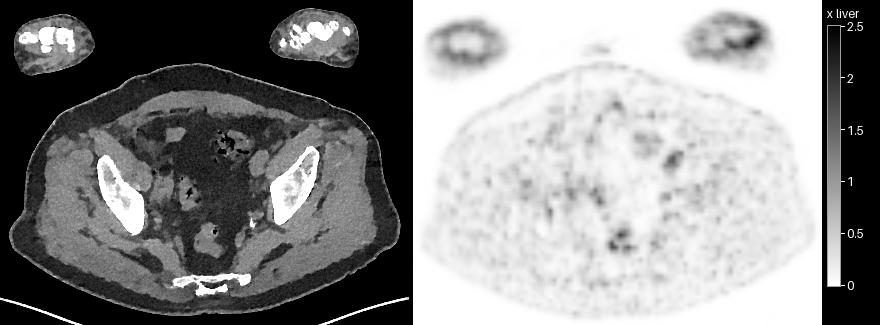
FDG PET/CT, axial slice; left: CT; right: PET, darker meaning more uptake.
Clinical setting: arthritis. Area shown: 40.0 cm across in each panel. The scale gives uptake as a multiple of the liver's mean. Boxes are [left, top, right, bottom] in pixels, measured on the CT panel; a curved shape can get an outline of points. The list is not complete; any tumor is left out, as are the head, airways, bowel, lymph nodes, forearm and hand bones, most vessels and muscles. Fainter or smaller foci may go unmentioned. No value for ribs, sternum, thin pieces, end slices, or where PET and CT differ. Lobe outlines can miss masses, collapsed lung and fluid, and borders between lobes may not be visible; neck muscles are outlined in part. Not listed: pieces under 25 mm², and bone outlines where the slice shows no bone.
The slice passes through the pelvis.
Anatomy and uptake:
- Left external iliac artery: [259, 150, 268, 160]
- Right external iliac artery: [154, 179, 162, 197]
- Left external iliac vein: [249, 153, 264, 177]
- Right iliac vein: [162, 178, 172, 197]
- Left gluteus maximus: outline 365,210 369,211 372,221 372,234 367,240 278,286 265,291 253,286 254,279 291,248 318,241; mean uptake 0.2 times the liver's
- Right gluteus maximus: outline 46,216 54,224 164,276 172,285 172,295 156,297 63,260 43,241 40,224; mean uptake 0.3 times the liver's
- Left gluteus medius: [290, 147, 365, 240]; mean uptake 0.2 times the liver's
- Right gluteus medius: [46, 158, 99, 234]; mean uptake 0.2 times the liver's
- Left gluteus minimus: outline 326,147 338,151 332,180 315,207 309,214 302,215 300,211 319,181; mean uptake 0.2 times the liver's
- Right gluteus minimus: outline 82,151 90,158 91,177 99,197 121,225 119,229 94,212 77,183 74,162; mean uptake 0.2 times the liver's
- Left iliopsoas: outline 313,124 321,131 318,140 303,147 282,172 268,177 266,161 299,131; mean uptake 0.3 times the liver's
- Right iliopsoas: [94, 135, 148, 189]; mean uptake 0.2 times the liver's
- Left ilium: [270, 146, 319, 225]; mean uptake 0.4 times the liver's
- Right ilium: [97, 155, 143, 234]; mean uptake 0.5 times the liver's
- Sacrum: [174, 275, 249, 295]; mean uptake 0.3 times the liver's